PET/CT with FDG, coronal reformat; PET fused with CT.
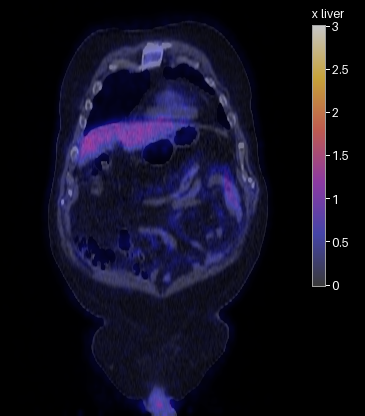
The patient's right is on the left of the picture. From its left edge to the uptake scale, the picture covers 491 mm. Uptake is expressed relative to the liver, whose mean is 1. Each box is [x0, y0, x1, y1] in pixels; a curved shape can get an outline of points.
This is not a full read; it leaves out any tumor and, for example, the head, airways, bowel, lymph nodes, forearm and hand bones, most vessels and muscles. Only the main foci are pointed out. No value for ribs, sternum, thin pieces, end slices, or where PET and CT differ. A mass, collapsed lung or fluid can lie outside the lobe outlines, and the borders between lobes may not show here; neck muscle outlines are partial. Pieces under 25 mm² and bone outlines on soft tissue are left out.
The plane lies in the front part of the trunk.
Outlined structures:
- Liver: [78, 122, 182, 165]; here 0.9 times the whole liver's mean
- Right middle lobe: [86, 84, 146, 130]; mean uptake 0.2 times the liver's
- Left upper lobe: outline 180,66 187,66 188,69 192,69 193,72 200,75 203,78 203,83 207,84 212,93 209,90 204,90 200,83 194,83 193,80 190,80 187,74 177,74 176,77 164,74 166,69 170,69 173,72 174,69 179,69 and [218, 106, 227, 127]
- Right upper lobe: [100, 72, 148, 93]
- Stomach: [142, 125, 199, 165]; mean uptake 0.3 times the liver's
- Right ventricle: [148, 91, 196, 118]; mean uptake 0.4 times the liver's
- Sternum: [141, 41, 163, 68]
- Right ribs: [93, 84, 99, 93] and [86, 100, 91, 108] and [80, 116, 85, 127]
- Left ribs: [207, 78, 214, 87] and [220, 97, 225, 105] and [228, 116, 234, 124]